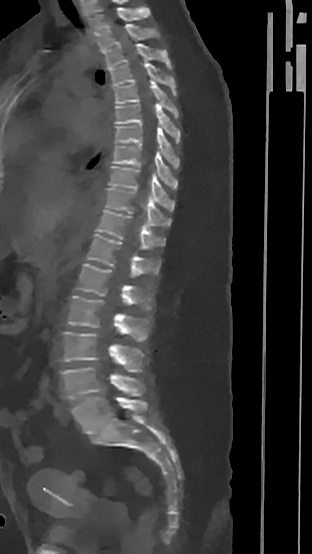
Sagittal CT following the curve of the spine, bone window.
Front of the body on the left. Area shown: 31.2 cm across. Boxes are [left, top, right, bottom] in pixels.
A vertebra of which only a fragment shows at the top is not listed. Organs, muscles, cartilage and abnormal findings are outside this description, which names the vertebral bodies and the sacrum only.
The vertebral bodies shown are:
C7: [82, 0, 100, 11] (only partly shown)
T1: [91, 12, 107, 27]
T2: [98, 30, 114, 46]
T3: [106, 46, 124, 63]
T4: [111, 64, 131, 81]
T5: [115, 83, 137, 101]
T6: [117, 104, 140, 121]
T7: [115, 124, 142, 141]
T8: [114, 144, 142, 163]
T9: [111, 166, 139, 185]
T10: [108, 187, 134, 208]
T11: [99, 210, 128, 235]
T12: [88, 235, 119, 262]
L1: [78, 263, 110, 293]
L2: [68, 296, 101, 325]
L3: [66, 332, 95, 359]
L4: [65, 366, 98, 397]
L5: [74, 396, 110, 432]
Sacrum and coccyx: [95, 414, 182, 543]